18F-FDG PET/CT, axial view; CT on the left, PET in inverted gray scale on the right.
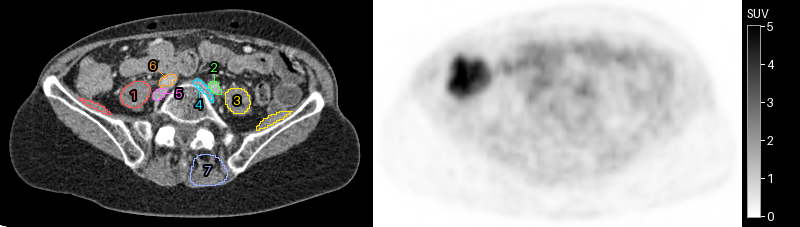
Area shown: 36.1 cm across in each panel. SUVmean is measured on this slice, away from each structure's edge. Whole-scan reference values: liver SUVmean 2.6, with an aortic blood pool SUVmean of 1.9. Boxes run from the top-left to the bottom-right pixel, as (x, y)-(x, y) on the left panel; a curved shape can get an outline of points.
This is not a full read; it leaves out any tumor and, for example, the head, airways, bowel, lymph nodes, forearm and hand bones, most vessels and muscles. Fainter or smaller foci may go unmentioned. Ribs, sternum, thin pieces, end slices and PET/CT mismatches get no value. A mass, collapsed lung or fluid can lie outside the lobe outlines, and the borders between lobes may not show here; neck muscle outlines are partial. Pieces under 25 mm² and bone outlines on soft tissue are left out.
The slice passes through the pelvis.
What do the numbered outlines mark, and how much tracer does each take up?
1: right psoas and iliacus, SUVmean about 0.8
2: left iliac artery
3: left psoas and iliacus, SUVmean about 0.9
4: left iliac vein
5: right iliac vein
6: right iliac artery
7: left deep back muscles, SUVmean about 0.8
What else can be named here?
Right deep back muscles: (143, 148)-(178, 184); SUVmean about 0.8
Left gluteus medius: outline (308, 117) (315, 117) (316, 125) (306, 139) (283, 153) (254, 162) (256, 155) (274, 138); SUVmean about 0.6
Right gluteus medius: outline (51, 98) (104, 132) (118, 148) (118, 154) (106, 153) (71, 130) (54, 113); SUVmean about 0.7
Left ilium: outline (313, 91) (318, 91) (323, 97) (321, 110) (271, 137) (250, 158) (244, 170) (234, 174) (228, 158) (239, 150) (243, 140) (292, 115); SUVmean about 0.9
Right ilium: outline (48, 75) (55, 75) (59, 84) (82, 105) (122, 121) (144, 154) (138, 167) (125, 164) (119, 146) (96, 122) (58, 97) (45, 93) (43, 81); SUVmean about 0.9
Sacrum: (133, 120)-(152, 140) and (222, 132)-(233, 145) and (157, 128)-(169, 136)
Vertebra: (162, 85)-(226, 127) and (160, 134)-(172, 145) and (191, 135)-(209, 148); SUVmean about 1.4
There is increased uptake outside the named organs at (78, 60)-(107, 92) (peak over SUV 5, where the scale ends).